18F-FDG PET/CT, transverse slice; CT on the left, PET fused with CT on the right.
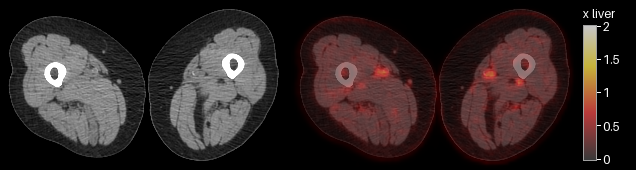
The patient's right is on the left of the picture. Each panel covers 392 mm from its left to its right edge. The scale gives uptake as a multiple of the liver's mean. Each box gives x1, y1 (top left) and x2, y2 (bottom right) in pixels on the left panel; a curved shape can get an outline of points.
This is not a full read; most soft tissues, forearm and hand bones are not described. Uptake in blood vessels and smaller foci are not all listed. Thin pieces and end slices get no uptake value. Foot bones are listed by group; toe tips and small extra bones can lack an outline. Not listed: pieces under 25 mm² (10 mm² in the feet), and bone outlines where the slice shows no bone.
Thighs.
Anatomy and uptake:
Left femur: x1=222 y1=53 x2=244 y2=78; mean uptake 0.2 times the liver's
Right femur: x1=44 y1=62 x2=65 y2=86; mean uptake 0.2 times the liver's